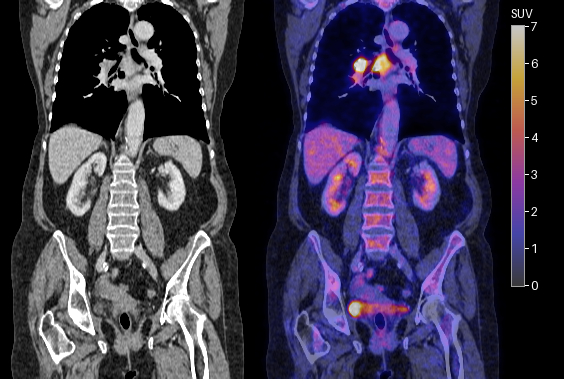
PET/CT with FDG, coronal view; CT on the left, PET fused with CT on the right.
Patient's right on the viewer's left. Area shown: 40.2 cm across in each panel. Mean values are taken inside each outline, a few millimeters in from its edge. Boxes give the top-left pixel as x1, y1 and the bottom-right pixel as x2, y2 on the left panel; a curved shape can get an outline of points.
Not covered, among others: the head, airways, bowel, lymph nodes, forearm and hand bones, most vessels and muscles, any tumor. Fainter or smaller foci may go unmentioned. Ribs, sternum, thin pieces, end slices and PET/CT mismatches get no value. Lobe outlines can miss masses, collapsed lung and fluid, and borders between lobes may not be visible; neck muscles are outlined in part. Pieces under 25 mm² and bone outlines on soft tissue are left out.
The plane lies in the middle of the trunk.
On this slice:
Left adrenal gland: x1=146 y1=146 x2=153 y2=153
Right adrenal gland: x1=101 y1=141 x2=107 y2=149
Left kidney: x1=157 y1=161 x2=184 y2=209; SUVmean 2.9, similar to the liver
Right kidney: outline 94,152 103,152 106,158 105,166 103,172 98,175 94,170 96,163 91,163 85,176 85,185 78,193 79,204 83,205 87,199 90,199 90,205 82,215 77,217 66,205 67,191 77,169; SUVmean 3.1, similar to the liver
Liver: x1=48 y1=126 x2=100 y2=183; SUVmean 2.8
Left lower lobe: x1=143 y1=75 x2=208 y2=142; SUVmean 0.4, well below the liver
Right lower lobe: x1=51 y1=75 x2=126 y2=138 and x1=93 y1=69 x2=96 y2=74; SUVmean 0.6, well below the liver
Right middle lobe: x1=58 y1=69 x2=92 y2=78
Left upper lobe: x1=138 y1=2 x2=199 y2=83; SUVmean 0.5, well below the liver
Right upper lobe: x1=59 y1=4 x2=128 y2=70; SUVmean 0.6, well below the liver
Spleen: x1=153 y1=135 x2=201 y2=177; SUVmean 2.5, similar to the liver
Left atrium: x1=126 y1=84 x2=133 y2=87
Aorta: x1=126 y1=99 x2=144 y2=155 and x1=134 y1=23 x2=153 y2=38; SUVmean 1.8, below the liver
Left iliac vein: outline 136,246 140,246 156,266 156,277 153,277 150,273 143,259 136,256; SUVmean 1.4, below the liver
Right iliac vein: x1=96 y1=251 x2=105 y2=269
Pulmonary artery: x1=145 y1=53 x2=162 y2=72; SUVmean 2.2, below the liver
Left gluteus medius: x1=202 y1=246 x2=217 y2=303; SUVmean 0.7
Right gluteus medius: x1=33 y1=238 x2=61 y2=314; SUVmean 0.7
Left gluteus minimus: x1=188 y1=259 x2=203 y2=307; SUVmean 0.9
Right gluteus minimus: outline 65,270 67,270 69,280 66,303 61,309 52,309 58,303 63,292 63,272; SUVmean 0.8
Left psoas: x1=138 y1=178 x2=162 y2=256; SUVmean 1.0
Left iliopsoas: x1=162 y1=240 x2=192 y2=277; SUVmean 0.9
Right psoas: x1=89 y1=176 x2=109 y2=249; SUVmean 1.0
Right iliacus: x1=66 y1=238 x2=85 y2=269; SUVmean 0.9
Left ilium and acetabulum: outline 200,229 208,236 209,245 206,245 196,253 189,268 187,280 185,281 187,301 175,301 172,303 168,308 170,322 160,324 167,283 172,274 188,256 192,249 195,235; SUVmean 1.9
Left inferior pubic (ischiopubic) ramus and ischium: x1=148 y1=338 x2=153 y2=348
Right ilium and acetabulum: outline 55,231 61,231 64,236 67,256 76,269 81,272 84,280 83,292 93,326 93,335 75,324 68,312 70,272 60,246 53,235; SUVmean 1.7
Right ischium: x1=97 y1=340 x2=106 y2=352
Left femur: x1=167 y1=300 x2=207 y2=378; SUVmean 1.2
Right femur: x1=39 y1=311 x2=73 y2=363; SUVmean 1.0
Left humerus: x1=205 y1=0 x2=216 y2=1
Right humerus: x1=44 y1=0 x2=59 y2=3
Right scapula: x1=49 y1=0 x2=62 y2=8
Vertebrae (parts of six levels): x1=124 y1=0 x2=137 y2=10 and x1=114 y1=152 x2=131 y2=164 and x1=110 y1=169 x2=135 y2=185 and x1=108 y1=189 x2=137 y2=207 and x1=107 y1=212 x2=137 y2=228 and x1=107 y1=233 x2=137 y2=250; SUVmean 3.2
Right ribs: x1=91 y1=0 x2=101 y2=5 and x1=74 y1=13 x2=79 y2=18 and x1=65 y1=28 x2=67 y2=35 and x1=61 y1=41 x2=62 y2=46 and x1=58 y1=53 x2=61 y2=59 and x1=55 y1=64 x2=59 y2=70 and x1=54 y1=77 x2=57 y2=83 and x1=52 y1=92 x2=55 y2=100 and x1=49 y1=113 x2=51 y2=119 and x1=43 y1=141 x2=45 y2=147
Left ribs: x1=161 y1=0 x2=171 y2=5 and x1=183 y1=15 x2=188 y2=22 and x1=193 y1=32 x2=196 y2=37 and x1=196 y1=45 x2=199 y2=50 and x1=196 y1=60 x2=199 y2=67 and x1=197 y1=73 x2=199 y2=80 and x1=199 y1=88 x2=202 y2=95 and x1=202 y1=103 x2=205 y2=110 and x1=205 y1=120 x2=208 y2=127 and x1=211 y1=150 x2=213 y2=157
On PET there is increased uptake at x1=170 y1=174 x2=173 y2=179 and x1=174 y1=184 x2=178 y2=188, in or next to the left kidney (highest among them: peak SUV 4.6 in this picture). On PET there is increased uptake at x1=76 y1=201 x2=84 y2=209, x1=79 y1=174 x2=86 y2=179 and x1=94 y1=161 x2=100 y2=166, in or next to the right kidney (highest among them: peak SUV 6.1 in this picture).
Focal uptake in the right lung field, in or next to the right upper lobe, at x1=97 y1=56 x2=112 y2=74: peak above SUV 7, the top of the scale. Focal uptake in the chest, near the midline, at x1=115 y1=53 x2=135 y2=74: peak above SUV 7, the top of the scale. A focus of increased uptake lies in the chest, right of the midline, next to the right lower lobe, at x1=97 y1=77 x2=101 y2=82; peak SUV 4.2 in this picture.
There is increased uptake at x1=93 y1=300 x2=116 y2=316, x1=143 y1=308 x2=151 y2=310 and x1=137 y1=306 x2=139 y2=310 (brightest of these: peak above SUV 7, the top of the scale).